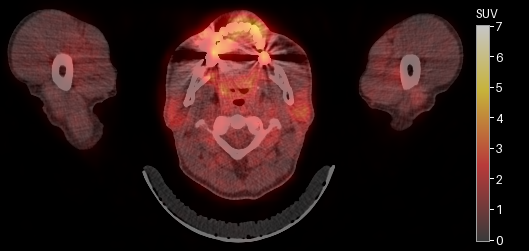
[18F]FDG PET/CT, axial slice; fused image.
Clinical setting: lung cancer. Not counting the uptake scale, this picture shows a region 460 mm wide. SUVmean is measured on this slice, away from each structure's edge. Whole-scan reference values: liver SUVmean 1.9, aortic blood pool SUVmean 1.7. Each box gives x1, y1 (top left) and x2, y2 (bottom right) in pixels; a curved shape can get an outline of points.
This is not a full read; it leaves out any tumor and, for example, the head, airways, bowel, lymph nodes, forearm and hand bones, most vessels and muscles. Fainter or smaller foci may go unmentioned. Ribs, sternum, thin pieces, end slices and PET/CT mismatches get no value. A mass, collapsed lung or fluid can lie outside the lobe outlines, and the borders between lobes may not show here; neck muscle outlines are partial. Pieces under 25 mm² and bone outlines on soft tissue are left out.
Level of the upper cervical spine.
Outlined structures:
- Left humerus: x1=400 y1=54 x2=420 y2=89; SUVmean 0.6
- Right humerus: x1=52 y1=53 x2=72 y2=90; SUVmean 0.9
- Cervical vertebrae (parts of two levels): x1=228 y1=115 x2=247 y2=128 and outline 217,116 225,116 228,123 219,137 235,150 245,149 255,139 249,129 249,116 257,116 263,130 268,129 272,118 276,118 281,126 274,126 247,154 234,158 214,139 212,130 and x1=196 y1=120 x2=205 y2=126
An area of increased uptake lies at the level of the upper neck, over 4 cm in front of the spine, near the midline, covering x1=197 y1=14 x2=269 y2=62; peak SUV 4.5 in this picture. There is a focus of increased uptake at the level of the upper neck, right of the midline, in front of the spine (peak SUV 3.5 in this picture), at x1=218 y1=82 x2=233 y2=99. Focal uptake at the level of the upper neck, right of the midline, in front of the spine, at x1=205 y1=72 x2=215 y2=82: peak SUV 3.3 in this picture. There is a focus of increased uptake at the level of the upper neck, near the midline, in front of the spine (peak SUV 3.2 in this picture), at x1=234 y1=71 x2=257 y2=97. There is a focus of increased uptake at the level of the upper neck, far left of the midline (peak SUV 3.1 in this picture), at x1=292 y1=104 x2=308 y2=118.